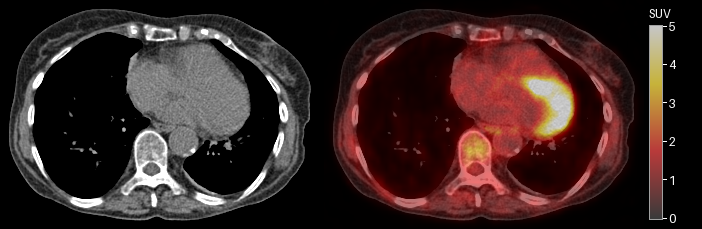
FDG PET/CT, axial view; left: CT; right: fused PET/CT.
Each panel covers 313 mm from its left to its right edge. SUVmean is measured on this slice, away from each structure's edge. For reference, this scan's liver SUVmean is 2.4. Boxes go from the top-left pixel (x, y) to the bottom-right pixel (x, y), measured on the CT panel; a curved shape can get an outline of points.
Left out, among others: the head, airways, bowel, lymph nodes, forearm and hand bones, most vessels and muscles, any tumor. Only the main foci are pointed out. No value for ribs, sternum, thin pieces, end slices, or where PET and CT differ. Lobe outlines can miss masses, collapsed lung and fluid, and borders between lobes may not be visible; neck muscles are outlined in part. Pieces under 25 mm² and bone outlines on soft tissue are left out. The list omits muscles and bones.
The slice passes through the chest.
Lower lobe of the left lung (184, 128) to (274, 193): mean SUV 0.5, well below the liver. Lower lobe of the right lung, (33, 73) to (147, 198), mean SUV 0.5, well below the liver. The middle lobe of the right lung is at (48, 33) to (140, 98), mean SUV 0.3, well below the liver. Upper lobe of the left lung, outline (213, 40) (218, 40) (254, 65) (271, 85) (278, 105) (274, 141) (242, 127) (251, 113) (247, 80), mean SUV 0.4, well below the liver. The heart muscle is at outline (196, 74) (230, 74) (246, 87) (250, 99) (249, 115) (237, 130) (218, 133) (211, 130) (210, 124) (224, 124) (238, 113) (241, 106) (238, 93) (232, 87) (210, 87) (191, 78), mean SUV 4.8, well above the liver. The left atrium is at (158, 99) to (209, 126), mean SUV 1.4, below the liver. Right atrium (125, 57) to (172, 109): mean SUV 1.4, below the liver. Left ventricle (184, 79) to (240, 123): mean SUV 2.9, above the liver. The right ventricle is at (162, 47) to (230, 76), mean SUV 1.5, below the liver. The aorta is at (168, 127) to (198, 156), mean SUV 1.4, below the liver.